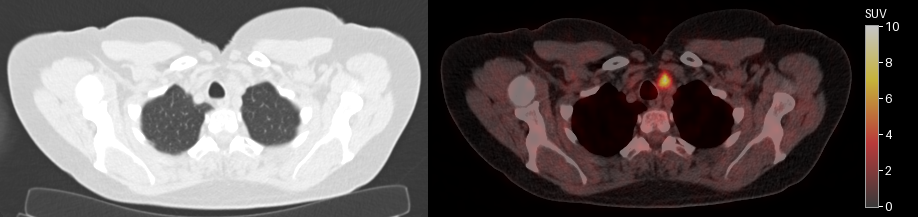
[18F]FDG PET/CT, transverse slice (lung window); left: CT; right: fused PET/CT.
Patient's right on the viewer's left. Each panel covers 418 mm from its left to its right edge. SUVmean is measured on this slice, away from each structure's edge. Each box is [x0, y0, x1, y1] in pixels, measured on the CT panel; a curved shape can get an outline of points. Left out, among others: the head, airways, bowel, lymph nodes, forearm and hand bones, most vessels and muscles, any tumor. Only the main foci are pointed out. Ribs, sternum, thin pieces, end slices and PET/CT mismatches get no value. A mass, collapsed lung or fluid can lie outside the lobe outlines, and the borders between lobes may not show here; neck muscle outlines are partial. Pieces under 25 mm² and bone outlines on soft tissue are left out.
Level of the thoracic inlet.
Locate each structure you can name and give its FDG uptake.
Left upper lobe [240, 82, 300, 146]: SUVmean 0.4. Right upper lobe, [140, 85, 210, 153], SUVmean 0.4. Left deep back muscles [228, 153, 258, 175]: SUVmean 0.7. Right deep back muscles, [190, 153, 219, 177], SUVmean 0.6. The left clavicle is at [248, 52, 270, 66]. Right clavicle at [170, 57, 196, 69]. Left humerus: [345, 83, 361, 95]. The right humerus is at [75, 75, 104, 107], SUVmean 0.5. The left scapula is at [321, 93, 362, 162], SUVmean 1.1. Right scapula, outline 102,101 106,102 113,120 115,137 125,149 115,146 105,151 104,171 95,166 93,140 97,126 82,111, SUVmean 0.9. The vertebrae (parts of two levels) are at [208, 110, 236, 132] and [193, 137, 216, 158] and [231, 137, 256, 157], SUVmean 1.8. Right ribs at [148, 87, 166, 96] and [130, 107, 139, 120] and [134, 128, 144, 143] and [189, 138, 203, 155]. Left ribs: [279, 88, 293, 98] and [301, 108, 310, 123] and [291, 131, 307, 146] and [244, 138, 260, 150].
A focus of increased uptake lies in the lower neck or upper chest, near the midline, at [225, 71, 239, 89]; peak SUV 8.7 in this picture.